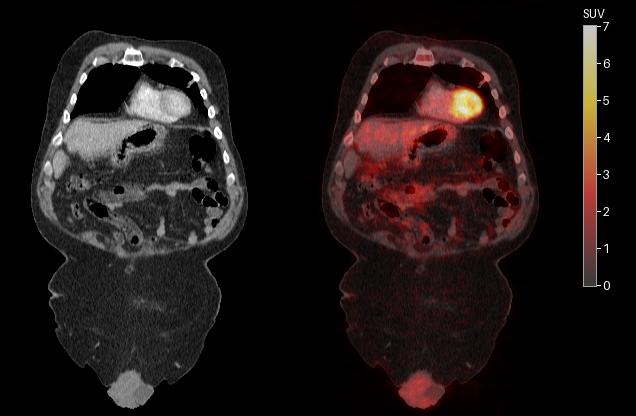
[18F]FDG PET/CT, coronal slice; left: CT; right: fused PET/CT.
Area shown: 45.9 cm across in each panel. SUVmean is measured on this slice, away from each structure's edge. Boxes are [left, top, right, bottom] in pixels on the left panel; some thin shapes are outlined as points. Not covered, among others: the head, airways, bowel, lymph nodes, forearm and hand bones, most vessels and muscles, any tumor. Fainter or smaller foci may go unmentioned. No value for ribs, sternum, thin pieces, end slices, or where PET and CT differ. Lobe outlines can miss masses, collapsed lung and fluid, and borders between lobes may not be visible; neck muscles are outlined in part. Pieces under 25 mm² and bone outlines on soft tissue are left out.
The plane lies in the front part of the trunk.
Liver [63, 118, 147, 158] and [52, 150, 68, 179]: mean SUV 1.7. Middle lobe of the right lung [70, 81, 133, 117]: mean SUV 0.4. The upper lobe of the left lung is at outline 147,64 150,66 156,64 157,66 178,67 189,73 191,77 189,83 193,84 195,82 206,113 199,110 192,97 181,87 170,83 162,83 144,72 141,66 146,66, mean SUV 0.4. Upper lobe of the right lung [84, 64, 138, 87]: mean SUV 0.4. The stomach with its contents is at [110, 124, 166, 166], mean SUV 1.2. Heart muscle, [160, 88, 190, 119], mean SUV 5.2. Left ventricle, [167, 94, 185, 113], mean SUV 4.9. Right ventricle, [127, 82, 173, 121], mean SUV 1.7. Sternum: [123, 49, 142, 65]. The right ribs are at [93, 58, 95, 65] and [80, 73, 85, 83] and [70, 94, 75, 104] and [64, 111, 68, 121] and [52, 133, 61, 143] and [44, 161, 48, 168]. Left ribs at [171, 58, 182, 66] and [191, 73, 198, 80] and [200, 90, 206, 98] and [208, 107, 213, 117] and [214, 127, 220, 138] and [223, 152, 228, 162] and [228, 174, 234, 181].